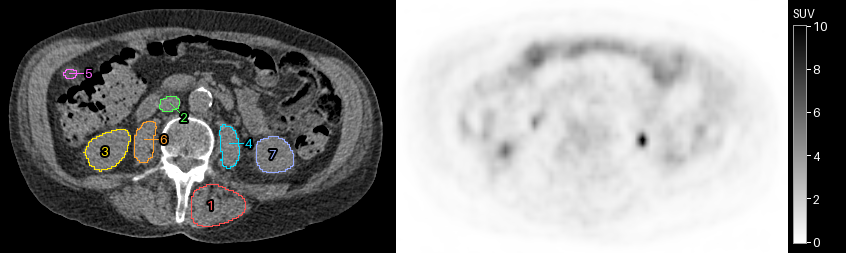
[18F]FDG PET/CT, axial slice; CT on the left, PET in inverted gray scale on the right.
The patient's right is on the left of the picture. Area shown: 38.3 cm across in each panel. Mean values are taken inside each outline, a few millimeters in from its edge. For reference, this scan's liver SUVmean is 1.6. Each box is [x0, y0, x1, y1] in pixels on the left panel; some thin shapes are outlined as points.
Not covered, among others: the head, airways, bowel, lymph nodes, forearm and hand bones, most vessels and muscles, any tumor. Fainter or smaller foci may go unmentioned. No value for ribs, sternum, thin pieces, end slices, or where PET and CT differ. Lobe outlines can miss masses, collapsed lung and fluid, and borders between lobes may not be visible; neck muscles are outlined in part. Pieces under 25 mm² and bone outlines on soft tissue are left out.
Abdomen.
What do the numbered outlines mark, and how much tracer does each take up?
1: left deep back muscles, SUVmean about 0.8
2: inferior vena cava, SUVmean about 1.3, below the liver
3: right kidney, SUVmean about 2.5, above the liver
4: left psoas, SUVmean about 0.8
5: gallbladder
6: right psoas, SUVmean about 0.8
7: left kidney, SUVmean about 2.1, above the liver
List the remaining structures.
Pancreas: [163, 75, 185, 86]
Aorta: [188, 87, 212, 111]; SUVmean about 1.6, similar to the liver
Right deep back muscles: [112, 179, 173, 223]; SUVmean about 0.7
Vertebra: outline 180,116 207,124 212,130 213,146 207,160 182,155 166,155 164,158 166,163 183,173 207,164 202,180 190,186 184,215 181,222 177,222 179,196 176,181 169,177 166,169 157,168 134,178 159,165 165,155 160,141 163,129 169,121; SUVmean about 2.0
Increased uptake in or close to the left kidney lies at [241, 133, 250, 146]; peak over SUV 10, where the scale ends. Increased uptake in or close to the right kidney lies at [104, 144, 113, 156]; peak SUV 5.9 in this picture.
There is also increased uptake at [130, 47, 151, 67], [258, 64, 270, 82], [174, 44, 189, 54] and [272, 73, 276, 78] (highest among them: peak SUV 6.2 in this picture), outside the named organs. Uptake is also increased at [137, 119, 140, 125] (peak SUV 5.1 in this picture).